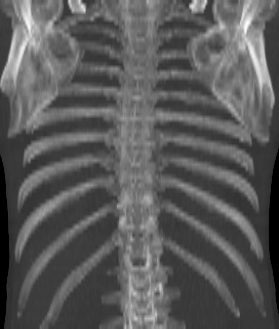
CT, coronal projection of the back half of the rib cage (maximum intensity).
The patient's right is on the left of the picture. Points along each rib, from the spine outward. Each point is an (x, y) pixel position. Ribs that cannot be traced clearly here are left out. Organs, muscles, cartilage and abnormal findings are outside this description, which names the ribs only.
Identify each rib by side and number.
Right rib 1: (109, 7) (88, 9)
Left rib 1: (167, 9) (188, 9)
Right rib 2: (109, 18) (68, 21)
Left rib 2: (168, 18) (209, 25)
Right rib 3: (111, 35) (89, 28) (70, 30)
Left rib 3: (169, 32) (190, 32)
Right rib 4: (111, 49) (90, 45)
Left rib 4: (169, 53)
Right rib 5: (110, 68) (89, 66)
Left rib 5: (168, 72) (189, 75)
Right rib 6: (108, 89) (87, 89) (67, 90)
Left rib 6: (166, 93) (186, 95) (206, 101)
Right rib 7: (106, 110) (85, 110) (64, 114)
Left rib 7: (164, 114) (185, 118) (205, 122)
Right rib 8: (105, 135) (84, 137) (64, 139)
Left rib 8: (164, 135) (184, 139) (205, 147)
Right rib 9: (105, 158) (85, 160) (64, 166)
Left rib 9: (164, 157) (185, 162) (206, 170)
Right rib 10: (106, 180) (86, 188) (66, 199)
Left rib 10: (165, 180) (186, 189) (207, 199)
Right rib 11: (108, 207) (87, 221) (67, 236)
Left rib 11: (166, 203) (188, 219) (209, 233)
Right rib 12: (109, 243) (90, 263) (71, 281)
Left rib 12: (167, 242) (190, 260) (212, 275)